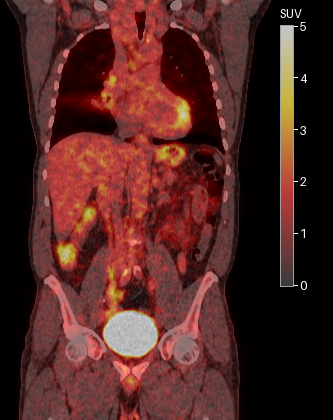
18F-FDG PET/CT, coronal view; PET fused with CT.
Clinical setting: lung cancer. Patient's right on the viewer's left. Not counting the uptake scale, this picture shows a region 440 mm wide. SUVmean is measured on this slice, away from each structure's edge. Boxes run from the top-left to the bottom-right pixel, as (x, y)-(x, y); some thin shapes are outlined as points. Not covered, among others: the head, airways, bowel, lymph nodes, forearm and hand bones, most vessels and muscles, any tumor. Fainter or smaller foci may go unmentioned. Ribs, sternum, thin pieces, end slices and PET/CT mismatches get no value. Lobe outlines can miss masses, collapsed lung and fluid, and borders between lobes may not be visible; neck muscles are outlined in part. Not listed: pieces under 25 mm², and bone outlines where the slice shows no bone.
The plane lies in the middle of the trunk.
[{"structure": "left adrenal", "location": "(152, 172)-(163, 190)"}, {"structure": "bladder", "location": "(103, 319)-(156, 355)", "uptake": "peak above the display maximum of SUV 5"}, {"structure": "liver", "location": "(46, 133)-(120, 243) and (124, 144)-(133, 160)", "uptake": "mean SUV 1.8"}, {"structure": "lower lobe of the left lung", "location": "outline (199, 129) (211, 129) (219, 133) (223, 153) (216, 145) (208, 141) (174, 141) (180, 141) (191, 131) (198, 131) and (154, 139)-(164, 141)", "uptake": "mean SUV 0.1"}, {"structure": "lower lobe of the right lung", "location": "(50, 103)-(115, 145)", "uptake": "mean SUV 0.3"}, {"structure": "middle lobe of the right lung", "location": "(56, 90)-(99, 108)"}, {"structure": "upper lobe of the left lung", "location": "(161, 28)-(219, 132)", "uptake": "mean SUV 0.6"}, {"structure": "upper lobe of the right lung", "location": "(59, 30)-(113, 93)", "uptake": "mean SUV 0.5"}, {"structure": "pancreas", "location": "(162, 169)-(174, 183)", "uptake": "mean SUV 1.6"}, {"structure": "spleen", "location": "(213, 154)-(221, 164)"}, {"structure": "stomach with its contents", "location": "(154, 144)-(184, 166)", "uptake": "mean SUV 2.7"}, {"structure": "left lobe of the thyroid", "location": "(145, 4)-(153, 27)", "uptake": "mean SUV 1.3"}, {"structure": "right lobe of the thyroid", "location": "(126, 7)-(136, 35)", "uptake": "mean SUV 1.6"}, {"structure": "heart muscle", "location": "outline (165, 94) (173, 94) (186, 101) (191, 116) (192, 126) (189, 132) (179, 138) (160, 138) (149, 132) (149, 127) (151, 127) (159, 133) (172, 135) (184, 126) (184, 114) (180, 105) (174, 100) (160, 100)", "uptake": "mean SUV 2.7"}, {"structure": "left atrium", "location": "(130, 96)-(158, 125)", "uptake": "mean SUV 1.6"}, {"structure": "right atrium", "location": "(115, 103)-(136, 130)", "uptake": "mean SUV 1.1"}, {"structure": "left ventricle", "location": "(149, 101)-(183, 134)", "uptake": "mean SUV 1.9"}, {"structure": "aorta", "location": "(130, 146)-(148, 215) and (137, 45)-(160, 63)", "uptake": "mean SUV 1.7"}, {"structure": "left common iliac artery", "location": "(133, 264)-(141, 278)"}, {"structure": "left iliac artery", "location": "(149, 281)-(153, 288)"}, {"structure": "right common iliac artery", "location": "(120, 266)-(131, 284)", "uptake": "mean SUV 2.0"}, {"structure": "right iliac artery", "location": "(99, 298)-(104, 303)"}, {"structure": "left external iliac vein", "location": "(154, 311)-(162, 327)"}, {"structure": "right iliac vein", "location": "(96, 309)-(103, 325)"}, {"structure": "right common iliac vein", "location": "(113, 266)-(120, 275)"}, {"structure": "IVC", "location": "outline (117, 126) (126, 131) (134, 131) (136, 129) (134, 134) (124, 139) (127, 142) (123, 150) (126, 162) (122, 178) (122, 192) (118, 202) (120, 224) (122, 225) (122, 260) (114, 260) (115, 232) (111, 205) (111, 171) (121, 149)", "uptake": "mean SUV 1.5"}, {"structure": "portal or splenic vein", "location": "(158, 167)-(162, 171)"}, {"structure": "pulmonary artery", "location": "(129, 66)-(157, 83)", "uptake": "mean SUV 1.6"}, {"structure": "left gluteus medius", "location": "(206, 287)-(226, 344)", "uptake": "mean SUV 0.7"}, {"structure": "right gluteus medius", "location": "(34, 296)-(48, 338)", "uptake": "mean SUV 0.7"}, {"structure": "left gluteus minimus", "location": "(199, 292)-(214, 350)", "uptake": "mean SUV 0.6"}, {"structure": "right gluteus minimus", "location": "(48, 289)-(59, 333)", "uptake": "mean SUV 0.7"}, {"structure": "left iliopsoas muscle", "location": "(149, 244)-(202, 327) and (187, 356)-(205, 391)", "uptake": "mean SUV 0.7"}, {"structure": "right iliopsoas muscle", "location": "(60, 249)-(109, 327) and (57, 362)-(72, 385)", "uptake": "mean SUV 0.7"}, {"structure": "left iliac bone and acetabulum", "location": "outline (207, 272) (212, 272) (216, 280) (213, 280) (202, 294) (195, 336) (180, 340) (174, 353) (173, 351) (169, 357) (164, 359) (158, 353) (157, 345) (161, 337) (170, 328) (178, 326) (187, 318) (196, 294) (199, 293) (201, 288) (202, 279)", "uptake": "mean SUV 1.2"}, {"structure": "left pubis", "location": "(132, 362)-(148, 378)", "uptake": "mean SUV 1.7"}, {"structure": "right pelvic bone around the acetabulum", "location": "outline (48, 276) (53, 276) (57, 279) (77, 325) (89, 328) (104, 343) (106, 353) (98, 359) (90, 357) (79, 342) (68, 338) (66, 335) (63, 329) (60, 300) (56, 292) (45, 282)", "uptake": "mean SUV 1.2"}, {"structure": "right pubis", "location": "(112, 360)-(128, 378)", "uptake": "mean SUV 2.0"}, {"structure": "left clavicle", "location": "(171, 0)-(181, 10)"}, {"structure": "right clavicle", "location": "(94, 0)-(106, 10)", "uptake": "mean SUV 0.6"}, {"structure": "left femur", "location": "(174, 339)-(198, 365) and (202, 416)-(208, 419)", "uptake": "mean SUV 0.6"}, {"structure": "right femur", "location": "(65, 339)-(86, 363) and (48, 418)-(53, 419)", "uptake": "mean SUV 0.7"}, {"structure": "left humerus", "location": "(221, 0)-(229, 5)"}, {"structure": "right humerus", "location": "(45, 0)-(52, 3)"}, {"structure": "right ribs", "location": "(95, 24)-(108, 29) and (76, 34)-(82, 40) and (63, 51)-(68, 57) and (58, 64)-(62, 72) and (54, 82)-(58, 91) and (51, 99)-(55, 108) and (48, 116)-(53, 126) and (45, 141)-(49, 151) and (43, 169)-(45, 179) and (45, 197)-(48, 205)"}, {"structure": "left ribs", "location": "(170, 22)-(181, 29) and (192, 34)-(198, 40) and (203, 51)-(208, 59) and (208, 66)-(212, 74) and (213, 82)-(216, 91) and (216, 99)-(220, 108) and (219, 118)-(224, 128) and (222, 139)-(226, 149) and (226, 165)-(229, 173) and (223, 191)-(226, 201)"}]
On PET there is increased uptake at (104, 311)-(156, 355), in or next to the bladder (peak above the display maximum of SUV 5).
Focal uptake in the chest, right of the midline, next to the upper lobe of the right lung, at (107, 75)-(115, 85): SUV up to 3.5 here. There is a focus of increased uptake in the chest, right of the midline, next to the middle lobe of the right lung (SUV up to 3.2 here), at (101, 92)-(110, 96). A focus of increased uptake lies in the chest, near the midline, at (128, 62)-(134, 68); SUV up to 2.9 here. A focus of increased uptake lies in the chest, right of the midline, at (107, 99)-(112, 106); SUV up to 2.7 here.
There is increased uptake outside the named organs at (59, 247)-(68, 260) (SUV up to 4.7 here). Uptake is also increased at (86, 210)-(89, 215) (SUV up to 4.2 here).